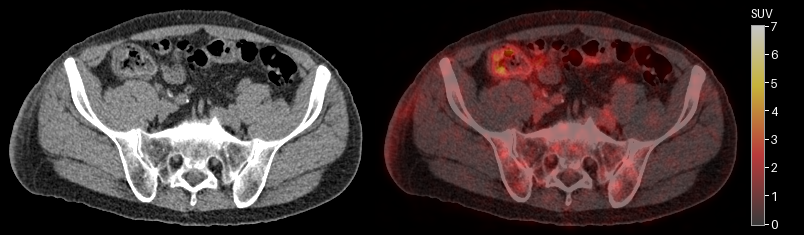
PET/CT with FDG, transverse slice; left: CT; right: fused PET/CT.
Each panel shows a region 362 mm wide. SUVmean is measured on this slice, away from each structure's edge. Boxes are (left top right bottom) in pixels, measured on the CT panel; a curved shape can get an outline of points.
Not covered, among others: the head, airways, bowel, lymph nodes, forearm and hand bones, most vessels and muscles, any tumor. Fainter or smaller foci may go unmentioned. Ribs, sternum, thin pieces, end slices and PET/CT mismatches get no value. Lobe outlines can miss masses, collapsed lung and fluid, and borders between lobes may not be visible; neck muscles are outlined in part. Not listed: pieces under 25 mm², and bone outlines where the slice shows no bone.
The slice passes through the pelvis.
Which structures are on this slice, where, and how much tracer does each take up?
| Structure | Location | Uptake |
|---|---|---|
| left iliac artery | (238 78 249 89) | - |
| right iliac artery | (175 94 188 103) | - |
| left iliac vein | (212 107 240 126) | mean SUV 1.6 |
| right iliac vein | (158 100 172 116) | - |
| left paraspinal muscles | (199 191 229 210) | mean SUV 0.5 |
| right paraspinal muscles | (158 187 188 210) | mean SUV 0.7 |
| left gluteus maximus | (264 174 320 202) | mean SUV 0.4 |
| right gluteus maximus | (52 160 128 197) | mean SUV 0.4 |
| left gluteus medius | (270 97 346 182) | mean SUV 0.5 |
| right gluteus medius | (38 97 120 173) | mean SUV 0.5 |
| right gluteus minimus | outline 61,75 68,84 72,103 89,125 78,122 62,106 56,89 56,81 | mean SUV 0.7 |
| left iliopsoas muscle | (235 74 314 137) | mean SUV 0.5 |
| right iliopsoas muscle | (82 72 155 128) | mean SUV 0.6 |
| left iliac bone | outline 320,66 328,69 329,79 323,90 319,113 308,126 275,150 257,197 249,205 236,205 233,184 255,154 256,141 277,140 301,122 312,102 316,69 | mean SUV 1.2 |
| right iliac bone | outline 67,58 74,60 95,114 122,132 138,129 135,134 137,153 155,178 155,193 151,200 141,200 133,193 115,141 82,116 75,105 64,65 | mean SUV 1.2 |
| sacrum | (138 120 257 202) | mean SUV 1.1 |